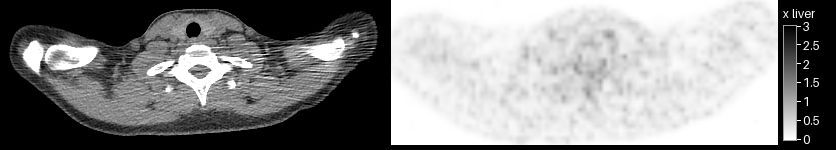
18F-FDG PET/CT, axial view; left: CT; right: PET, darker meaning more uptake.
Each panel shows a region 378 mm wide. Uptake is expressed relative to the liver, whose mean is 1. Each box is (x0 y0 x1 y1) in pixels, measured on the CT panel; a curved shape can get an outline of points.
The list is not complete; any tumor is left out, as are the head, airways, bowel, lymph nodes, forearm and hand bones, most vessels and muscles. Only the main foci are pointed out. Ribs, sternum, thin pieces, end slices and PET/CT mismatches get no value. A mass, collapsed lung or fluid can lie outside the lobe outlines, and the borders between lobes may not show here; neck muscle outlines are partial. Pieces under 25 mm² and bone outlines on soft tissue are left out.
Lower neck and top of the chest.
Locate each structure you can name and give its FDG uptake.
Anatomy and uptake:
- Left thyroid lobe: (194 18 213 35)
- Right thyroid lobe: (173 18 193 38)
- Left deep back muscles: (208 84 234 108); mean uptake 0.3 times the liver's
- Right deep back muscles: (166 86 194 109); mean uptake 0.4 times the liver's
- Left clavicle: (302 39 344 59)
- Right clavicle: (45 46 97 69); mean uptake 0.3 times the liver's
- Right scapula: (23 42 43 73)
- Vertebrae (parts of three levels): (186 45 208 51) and outline 209,53 216,56 219,64 228,64 231,69 211,82 202,105 190,85 168,72 179,64 182,55 202,58 and (228 79 234 88) and (166 86 171 91); mean uptake 0.8 times the liver's
- Right rib: (148 61 173 75)
- Left rib: (220 56 251 68)